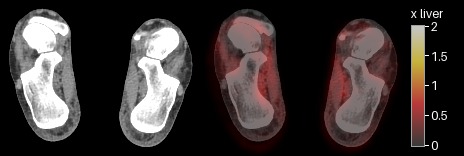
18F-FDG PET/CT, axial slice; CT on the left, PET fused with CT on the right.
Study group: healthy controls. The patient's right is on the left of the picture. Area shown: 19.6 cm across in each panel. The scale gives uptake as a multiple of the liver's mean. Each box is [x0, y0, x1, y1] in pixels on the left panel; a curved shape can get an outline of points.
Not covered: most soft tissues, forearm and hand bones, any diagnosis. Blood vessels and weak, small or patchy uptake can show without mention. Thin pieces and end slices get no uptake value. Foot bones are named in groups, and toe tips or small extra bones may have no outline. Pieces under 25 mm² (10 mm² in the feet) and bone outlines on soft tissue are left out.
Ankle or foot level.
The left tarsal bones are at [131, 28, 181, 132], mean uptake 0.1 times the liver's. Right tarsal bones [20, 16, 68, 128]: mean uptake 0.1 times the liver's.